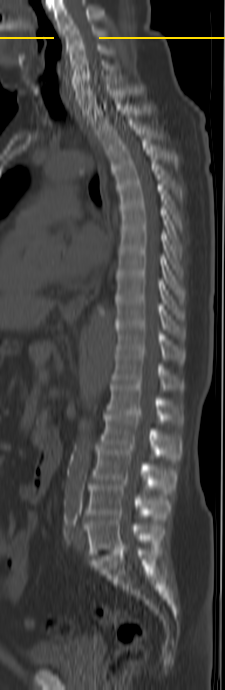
Sagittal CT along the spine; the yellow line, broken over the vertebra, marks the level of the next picture.
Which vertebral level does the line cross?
The line runs through the body of C3.
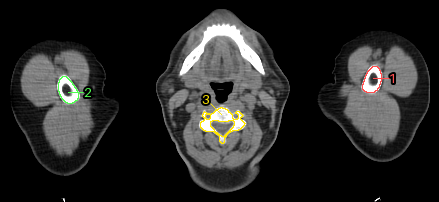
Axial CT, soft-tissue window.
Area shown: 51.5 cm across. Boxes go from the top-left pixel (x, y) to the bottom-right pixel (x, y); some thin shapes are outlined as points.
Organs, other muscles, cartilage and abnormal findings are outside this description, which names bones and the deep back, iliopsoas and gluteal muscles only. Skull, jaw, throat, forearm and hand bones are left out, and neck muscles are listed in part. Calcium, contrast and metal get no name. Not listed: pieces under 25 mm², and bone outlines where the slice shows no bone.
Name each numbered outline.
1: left humerus
2: right humerus
3: C3